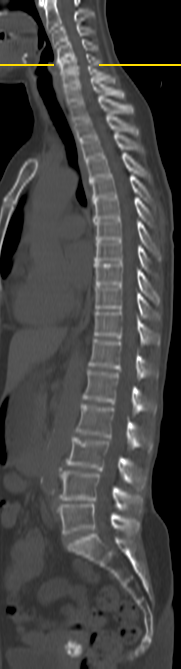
Sagittal CT along the spine; the yellow line, broken over the vertebra, marks the level of the next picture.
The line runs through the body of C5.
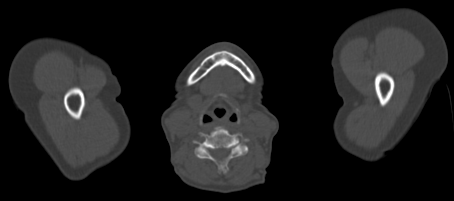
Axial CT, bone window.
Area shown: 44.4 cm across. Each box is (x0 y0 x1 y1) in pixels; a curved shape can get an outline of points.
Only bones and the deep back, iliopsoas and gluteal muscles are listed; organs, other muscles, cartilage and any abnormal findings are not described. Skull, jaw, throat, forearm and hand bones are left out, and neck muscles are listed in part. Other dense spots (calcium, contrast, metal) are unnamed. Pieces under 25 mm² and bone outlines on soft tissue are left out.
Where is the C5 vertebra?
At (193 129 248 172).
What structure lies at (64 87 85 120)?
Right humerus.
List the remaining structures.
Left humerus: (375 71 394 107)